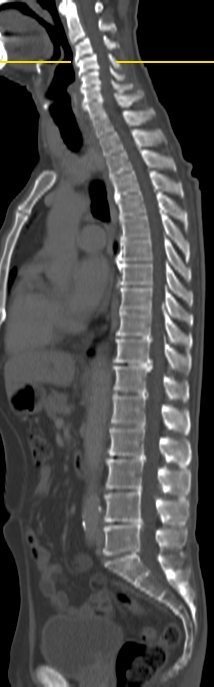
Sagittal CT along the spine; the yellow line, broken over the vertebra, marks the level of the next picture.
The slice is at C4.
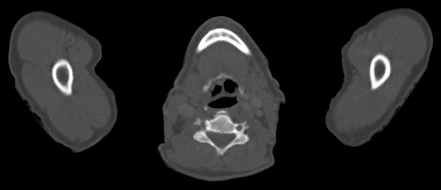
Transverse CT slice, bone window.
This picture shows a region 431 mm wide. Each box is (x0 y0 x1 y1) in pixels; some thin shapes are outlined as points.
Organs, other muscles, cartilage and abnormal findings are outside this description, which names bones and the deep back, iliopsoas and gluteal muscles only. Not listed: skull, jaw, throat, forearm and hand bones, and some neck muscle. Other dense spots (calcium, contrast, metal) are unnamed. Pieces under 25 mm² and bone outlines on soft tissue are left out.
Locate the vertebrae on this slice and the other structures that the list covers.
C4 vertebra at (193 111 247 153) and (194 118 200 124). Left humerus: (369 52 390 90). Right humerus at (52 58 73 96).